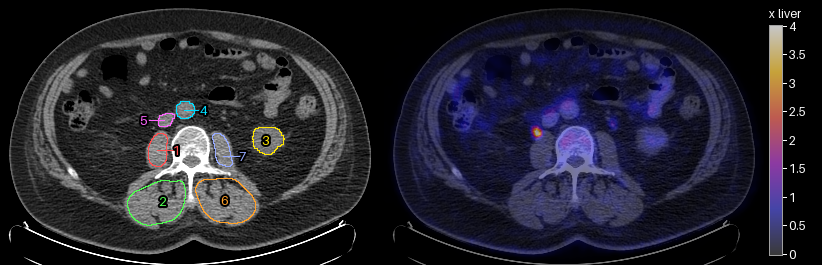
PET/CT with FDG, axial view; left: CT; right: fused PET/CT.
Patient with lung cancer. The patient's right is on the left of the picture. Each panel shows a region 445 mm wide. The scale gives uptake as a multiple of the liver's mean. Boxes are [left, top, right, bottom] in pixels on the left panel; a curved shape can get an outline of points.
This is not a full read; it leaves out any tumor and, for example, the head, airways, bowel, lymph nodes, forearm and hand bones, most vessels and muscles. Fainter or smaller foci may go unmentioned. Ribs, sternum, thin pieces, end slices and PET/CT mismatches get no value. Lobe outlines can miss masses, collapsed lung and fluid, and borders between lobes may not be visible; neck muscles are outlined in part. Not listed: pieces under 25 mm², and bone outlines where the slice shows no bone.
The slice passes through the abdomen.
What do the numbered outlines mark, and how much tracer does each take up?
1: right psoas muscle, about 0.3 x liver
2: right paraspinal muscles, about 0.3 x liver
3: left kidney
4: aorta, about 0.9 x liver
5: IVC
6: left paraspinal muscles, about 0.3 x liver
7: left psoas muscle, about 0.3 x liver
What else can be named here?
Vertebra: outline 186,127 197,127 205,133 209,165 228,173 195,171 192,175 191,199 189,178 184,170 155,177 173,162 172,142; about 0.9 x liver
Right rib: [73, 171, 76, 178]
There is also increased uptake at [148, 127, 157, 136] (peak above the display maximum of 4 x liver).